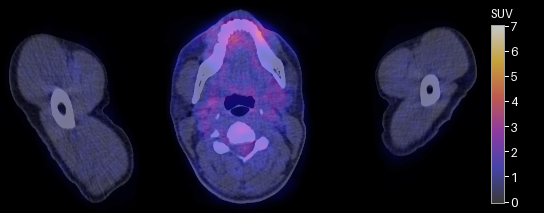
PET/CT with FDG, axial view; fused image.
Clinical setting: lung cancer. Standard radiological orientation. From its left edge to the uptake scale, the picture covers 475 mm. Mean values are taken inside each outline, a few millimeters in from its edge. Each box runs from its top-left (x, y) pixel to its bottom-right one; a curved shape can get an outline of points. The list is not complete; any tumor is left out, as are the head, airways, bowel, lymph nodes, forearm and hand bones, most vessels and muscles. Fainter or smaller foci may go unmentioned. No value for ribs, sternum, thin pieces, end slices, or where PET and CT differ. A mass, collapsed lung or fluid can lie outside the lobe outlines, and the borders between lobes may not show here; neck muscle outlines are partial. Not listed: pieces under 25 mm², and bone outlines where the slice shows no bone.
Level of the middle cervical spine.
| Structure | Location | Uptake |
|---|---|---|
| left humerus | (420, 74) to (439, 106) | SUVmean about 0.5 |
| right humerus | (51, 88) to (74, 129) | SUVmean about 0.5 |
| cervical vertebrae (parts of two levels) | (228, 122) to (251, 143) and (211, 131) to (218, 136) and (249, 131) to (254, 140) and (243, 137) to (267, 160) and (214, 142) to (227, 153) | SUVmean about 2.2 |
There is a focus of increased uptake at the level of the middle of the neck, over 4 cm in front of the spine (peak SUV 3.7 in this picture), at (255, 28) to (262, 40).